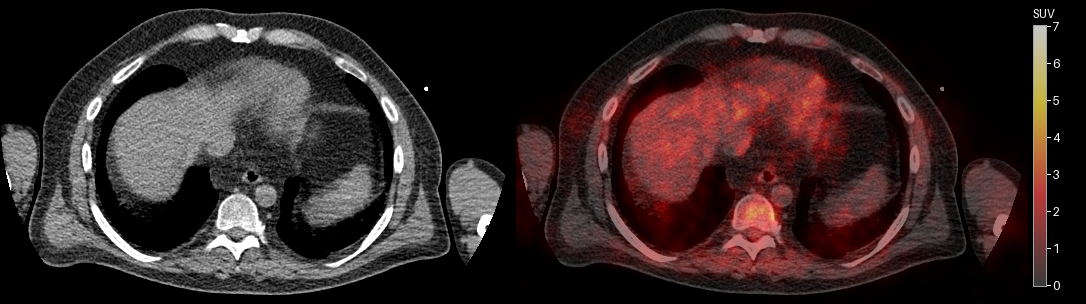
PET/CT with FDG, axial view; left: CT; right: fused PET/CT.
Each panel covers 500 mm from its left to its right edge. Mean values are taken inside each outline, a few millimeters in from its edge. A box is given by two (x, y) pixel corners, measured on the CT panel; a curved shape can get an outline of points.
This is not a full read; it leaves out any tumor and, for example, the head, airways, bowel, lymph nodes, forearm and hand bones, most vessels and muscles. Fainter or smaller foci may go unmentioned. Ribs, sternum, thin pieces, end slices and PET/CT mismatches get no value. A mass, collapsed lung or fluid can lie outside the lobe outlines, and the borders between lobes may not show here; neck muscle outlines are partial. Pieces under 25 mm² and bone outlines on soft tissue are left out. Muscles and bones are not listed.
Level of the lung bases and upper abdomen.
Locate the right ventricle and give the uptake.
At (238, 64)-(297, 111); SUVmean about 1.3.
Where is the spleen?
At (317, 165)-(370, 218).
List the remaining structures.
Inferior vena cava: (206, 128)-(234, 155); SUVmean about 1.4
Right lower lobe: outline (103, 128) (110, 128) (106, 138) (106, 175) (114, 194) (126, 207) (131, 207) (134, 199) (166, 201) (178, 191) (189, 167) (207, 170) (217, 198) (210, 214) (190, 237) (171, 248) (155, 251) (132, 243) (115, 228) (104, 209) (95, 180); SUVmean about 0.6
Myocardium: (271, 75)-(308, 132)
Left upper lobe: outline (348, 75) (362, 82) (373, 93) (382, 115) (372, 114) (368, 105) (354, 95) (346, 81)
Right middle lobe: outline (157, 65) (176, 68) (185, 80) (177, 86) (141, 95) (114, 119) (111, 127) (103, 127) (104, 118) (121, 90) (147, 68); SUVmean about 0.4
Aorta: (254, 185)-(276, 206); SUVmean about 1.2
Left lower lobe: outline (374, 116) (384, 118) (391, 141) (391, 178) (376, 220) (365, 234) (342, 251) (322, 257) (308, 257) (295, 251) (277, 231) (286, 181) (295, 176) (305, 179) (294, 199) (291, 220) (299, 224) (303, 215) (315, 227) (327, 227) (354, 215) (385, 191) (383, 141); SUVmean about 0.7
Liver: (115, 88)-(237, 195); SUVmean about 1.9